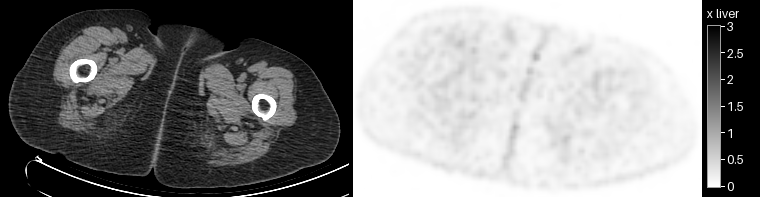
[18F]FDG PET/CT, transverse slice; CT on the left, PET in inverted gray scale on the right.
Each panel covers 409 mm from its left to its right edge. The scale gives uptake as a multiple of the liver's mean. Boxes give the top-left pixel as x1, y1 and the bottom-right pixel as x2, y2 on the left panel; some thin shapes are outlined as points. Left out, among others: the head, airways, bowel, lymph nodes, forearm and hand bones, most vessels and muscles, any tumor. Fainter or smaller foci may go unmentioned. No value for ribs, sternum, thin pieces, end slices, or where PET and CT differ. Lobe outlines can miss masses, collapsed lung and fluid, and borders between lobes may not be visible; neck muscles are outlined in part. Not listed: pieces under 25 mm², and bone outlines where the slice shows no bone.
Level of the upper thighs, below the pelvic bones.
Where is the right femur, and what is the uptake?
At x1=69 y1=59 x2=96 y2=82; mean uptake 0.3 times the liver's.
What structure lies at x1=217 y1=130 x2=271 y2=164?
Left gluteus maximus, mean uptake 0.3 times the liver's.
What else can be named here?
Left femur: x1=252 y1=94 x2=275 y2=119; mean uptake 0.2 times the liver's
Right gluteus maximus: x1=62 y1=98 x2=92 y2=130; mean uptake 0.3 times the liver's